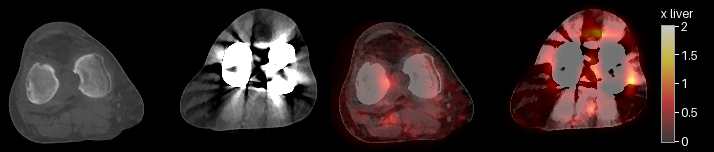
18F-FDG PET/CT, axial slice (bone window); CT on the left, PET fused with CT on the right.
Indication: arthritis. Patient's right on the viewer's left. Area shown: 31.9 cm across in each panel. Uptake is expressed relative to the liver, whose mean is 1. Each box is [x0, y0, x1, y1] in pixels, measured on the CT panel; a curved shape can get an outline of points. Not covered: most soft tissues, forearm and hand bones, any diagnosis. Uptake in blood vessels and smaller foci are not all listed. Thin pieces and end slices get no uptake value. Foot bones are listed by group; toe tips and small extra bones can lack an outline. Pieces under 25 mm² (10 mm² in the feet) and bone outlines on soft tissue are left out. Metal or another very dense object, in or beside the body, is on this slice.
Knee region.
On this slice:
- Left femur: [253, 31, 308, 105] and [210, 37, 252, 115]; mean uptake 0.1 times the liver's away from the foci
- Right femur: [72, 53, 111, 98] and [26, 60, 60, 104]; mean uptake 0.2 times the liver's
- Left patella: [278, 22, 291, 30]
Focal uptake at the edge of the left femur, at [296, 68, 307, 88]: peak uptake 1.6 times the liver's mean. Focal uptake at the edge of the left femur, at [259, 56, 269, 80]: peak uptake 1.1 times the liver's mean. A blood vessel, other physiologic uptake, inflammation or a lesion can look like this.